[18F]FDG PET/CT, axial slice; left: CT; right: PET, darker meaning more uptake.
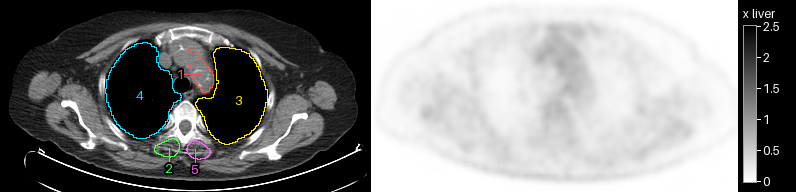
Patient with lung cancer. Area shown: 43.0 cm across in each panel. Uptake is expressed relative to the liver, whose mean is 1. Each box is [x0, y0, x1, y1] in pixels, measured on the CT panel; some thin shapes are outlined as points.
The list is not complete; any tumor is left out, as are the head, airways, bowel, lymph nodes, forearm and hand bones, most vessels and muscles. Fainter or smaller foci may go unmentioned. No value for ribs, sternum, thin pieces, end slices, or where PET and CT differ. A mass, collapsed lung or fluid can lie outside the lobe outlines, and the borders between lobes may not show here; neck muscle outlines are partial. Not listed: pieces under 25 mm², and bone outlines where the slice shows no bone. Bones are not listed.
Chest.
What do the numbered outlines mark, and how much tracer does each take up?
1: aorta
2: right paraspinal muscles, about 0.3 x liver
3: upper lobe of the left lung, about 0.2 x liver
4: upper lobe of the right lung, about 0.2 x liver
5: left paraspinal muscles, about 0.4 x liver